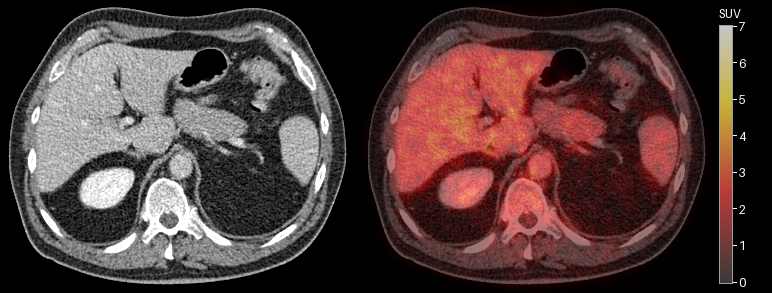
PET/CT with FDG, axial slice; left: CT; right: fused PET/CT.
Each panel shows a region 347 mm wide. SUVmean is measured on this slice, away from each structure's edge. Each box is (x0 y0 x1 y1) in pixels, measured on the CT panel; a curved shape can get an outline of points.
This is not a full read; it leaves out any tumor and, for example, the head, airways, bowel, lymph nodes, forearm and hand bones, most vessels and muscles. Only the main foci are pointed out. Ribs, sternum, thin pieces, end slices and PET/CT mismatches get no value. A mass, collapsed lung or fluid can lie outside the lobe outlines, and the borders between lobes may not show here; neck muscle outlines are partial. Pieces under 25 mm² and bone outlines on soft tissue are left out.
Abdominal level.
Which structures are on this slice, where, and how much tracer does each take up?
On this slice:
Right adrenal gland: (126 150 145 158)
Right kidney: (79 167 134 207); SUVmean 2.2
Liver: (36 44 194 190); SUVmean 2.6
Pancreas: (173 99 246 138); SUVmean 2.0
Spleen: (279 116 318 183); SUVmean 1.9
Stomach: (173 47 231 90); SUVmean 0.4
Aorta: (169 154 192 178); SUVmean 2.5
Inferior vena cava: (133 139 158 152); SUVmean 2.2
Portal and splenic vein: (224 137 245 147) and (119 116 132 126)
Left deep back muscles: (176 236 237 263); SUVmean 0.8
Right deep back muscles: (113 238 165 264); SUVmean 0.9
Vertebrae (parts of two levels): (142 177 201 241) and (166 245 171 258); SUVmean 2.4
Right ribs: (50 67 60 80) and (32 107 38 121) and (29 148 34 169) and (41 210 60 233) and (104 234 135 252)
Left ribs: (301 67 314 89) and (321 113 328 132) and (316 164 325 189) and (191 209 231 244) and (263 225 295 246)